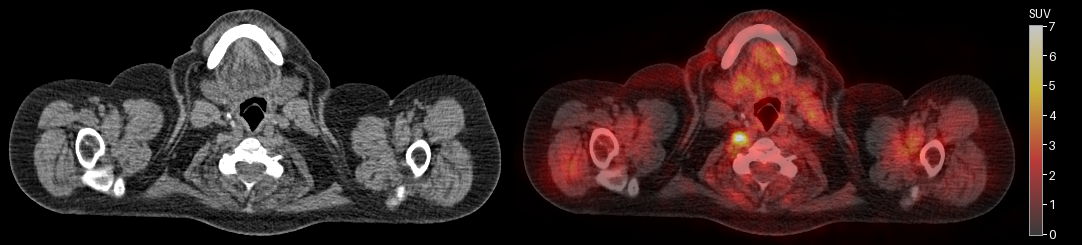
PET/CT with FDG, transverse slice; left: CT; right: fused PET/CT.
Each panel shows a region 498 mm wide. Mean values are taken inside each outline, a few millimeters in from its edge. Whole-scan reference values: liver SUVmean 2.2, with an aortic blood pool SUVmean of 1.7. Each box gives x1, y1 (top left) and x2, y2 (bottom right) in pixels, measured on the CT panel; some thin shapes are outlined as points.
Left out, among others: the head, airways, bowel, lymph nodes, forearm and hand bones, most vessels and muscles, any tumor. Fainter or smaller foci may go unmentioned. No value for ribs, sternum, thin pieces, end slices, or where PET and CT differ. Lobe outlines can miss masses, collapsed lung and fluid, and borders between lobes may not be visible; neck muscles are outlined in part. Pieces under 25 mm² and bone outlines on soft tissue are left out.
Level of the middle cervical spine.
Outlined structures:
- Left paraspinal muscles (part): x1=257 y1=182 x2=279 y2=204; mean SUV 1.4
- Right paraspinal muscles (part): x1=212 y1=182 x2=231 y2=198
- Right clavicle: x1=114 y1=179 x2=124 y2=195
- Left humerus: x1=406 y1=139 x2=430 y2=176; mean SUV 1.6
- Right humerus: x1=76 y1=128 x2=104 y2=177; mean SUV 1.9
- Left scapula: x1=397 y1=188 x2=405 y2=200
- Right scapula: x1=82 y1=167 x2=112 y2=190; mean SUV 1.0
- Cervical vertebrae (parts of two levels): x1=240 y1=137 x2=259 y2=147 and x1=220 y1=147 x2=282 y2=176
There is a focus of increased uptake at the level of the middle of the neck, right of the midline, next to the spine (peak above the display maximum of SUV 7), at x1=214 y1=130 x2=236 y2=157. There is a focus of increased uptake at the level of the middle of the neck, over 4 cm in front of the spine (SUV up to 4.0 here), at x1=220 y1=72 x2=249 y2=98. Focal uptake at the level of the middle of the neck, far left of the midline, at x1=294 y1=109 x2=301 y2=120: SUV up to 4.0 here. Focal uptake at the level of the middle of the neck, over 4 cm in front of the spine, at x1=257 y1=72 x2=267 y2=83: SUV up to 3.9 here. There is a focus of increased uptake at the level of the middle of the neck, over 4 cm in front of the spine, near the midline (SUV up to 3.5 here), at x1=241 y1=47 x2=265 y2=68. Focal uptake in the left arm or shoulder, at x1=390 y1=136 x2=402 y2=156: SUV up to 3.3 here.